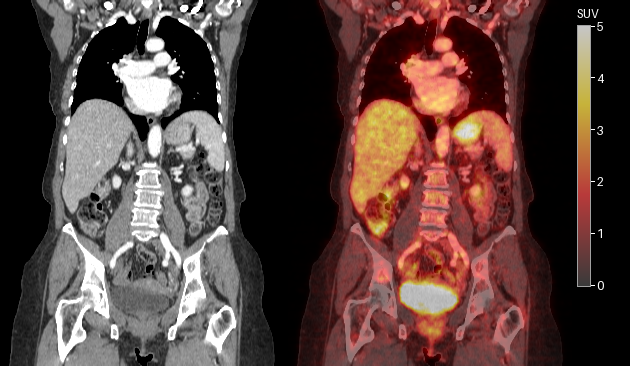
PET/CT with FDG, coronal view; left: CT; right: fused PET/CT.
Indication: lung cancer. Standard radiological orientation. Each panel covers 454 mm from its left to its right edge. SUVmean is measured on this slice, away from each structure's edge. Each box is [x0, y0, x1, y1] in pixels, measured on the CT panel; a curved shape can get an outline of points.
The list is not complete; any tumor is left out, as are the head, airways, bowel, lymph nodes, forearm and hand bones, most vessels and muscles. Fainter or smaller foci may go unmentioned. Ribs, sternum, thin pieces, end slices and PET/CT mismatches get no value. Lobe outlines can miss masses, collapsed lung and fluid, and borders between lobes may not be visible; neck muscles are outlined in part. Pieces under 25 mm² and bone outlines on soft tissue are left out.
The plane lies in the middle of the trunk.
Anatomy and uptake:
Left adrenal gland: [167, 148, 173, 153]
Urinary bladder: [112, 285, 168, 316]; peak above SUV 5, the top of the scale
Left kidney: [181, 186, 192, 194]
Right kidney: [112, 175, 121, 187]
Liver: [61, 99, 132, 213]; SUVmean 2.9
Left lower lobe: [161, 77, 218, 127]; SUVmean 0.7, well below the liver
Right lower lobe: [71, 79, 122, 112] and [131, 114, 147, 140]; SUVmean 0.6, well below the liver
Right middle lobe: [78, 71, 121, 85]; SUVmean 0.6, well below the liver
Left upper lobe: [156, 17, 213, 87]; SUVmean 0.6, well below the liver
Right upper lobe: [76, 17, 138, 76]; SUVmean 0.6, well below the liver
Pancreas: [180, 152, 193, 159]
Spleen: [178, 111, 223, 170]; SUVmean 2.3, below the liver
Stomach: [166, 120, 191, 145]; SUVmean 4.3, above the liver
Myocardium: [171, 96, 178, 104]
Left atrium: [128, 77, 168, 112]; SUVmean 2.5, similar to the liver
Right atrium: [126, 99, 136, 112]
Aorta: [148, 126, 160, 157] and [146, 39, 163, 52]; SUVmean 2.4, below the liver
Left iliac artery: outline 161,233 165,233 170,245 178,253 180,257 179,266 177,266 172,253 168,249 165,249 160,239; SUVmean 1.9, below the liver
Right iliac artery: outline 126,242 131,242 131,245 117,255 114,266 110,267 109,263 114,253
Left iliac vein: [151, 238, 163, 252] and [169, 259, 178, 277]; SUVmean 1.9, below the liver
Right iliac vein: [114, 261, 121, 273] and [125, 231, 132, 241]
Inferior vena cava: [126, 145, 132, 157] and [130, 109, 141, 113]
Portal and splenic vein: [176, 146, 194, 151]
Pulmonary artery: [120, 53, 168, 76]; SUVmean 2.2, below the liver
Left gluteus medius: [205, 235, 236, 301]; SUVmean 0.8
Right gluteus medius: [47, 235, 74, 301]; SUVmean 0.8
Left gluteus minimus: outline 202,263 204,265 204,275 215,295 215,301 210,299 204,288 202,272 200,271; SUVmean 0.9
Right gluteus minimus: outline 78,253 81,253 84,257 84,275 77,290 71,292 69,296 62,297 75,279 78,271; SUVmean 0.8
Left iliopsoas: outline 163,173 168,178 172,202 182,221 182,247 187,248 197,238 205,235 201,245 188,256 181,256 177,246 172,243 167,234 163,202 165,186 161,181; SUVmean 1.0
Right iliopsoas: outline 128,182 131,182 132,204 124,239 103,264 91,252 87,251 78,235 88,238 99,248 103,248 106,245 106,227 120,204 122,193; SUVmean 0.8
Left ilium, acetabulum and ischium: outline 219,225 224,227 226,234 217,235 210,241 206,241 199,253 199,279 201,280 204,296 197,300 194,312 190,312 175,328 173,339 167,339 167,328 177,322 181,297 186,284 183,263 190,255 193,255 202,247 206,238 212,235; SUVmean 1.1
Right ilium and acetabulum: outline 66,223 70,223 74,234 86,251 91,253 103,265 103,286 105,287 108,313 106,318 101,312 94,309 98,301 97,295 92,290 85,290 82,286 86,271 84,253 73,239 73,236 62,230 63,225; SUVmean 1.1
Right inferior pubic (ischiopubic) ramus and ischium: [110, 325, 117, 339]
Left clavicle: [180, 6, 187, 12]
Right clavicle: [104, 2, 111, 8]
Left femur: [205, 306, 235, 352] and [194, 298, 204, 307]; SUVmean 0.8
Right femur: [56, 289, 99, 361]; SUVmean 0.8
Left humerus: [216, 0, 239, 16]; SUVmean 0.9
Right humerus: [62, 0, 72, 8]
Vertebrae (parts of six levels): [141, 2, 150, 7] and [144, 163, 154, 166] and [136, 171, 159, 187] and [134, 190, 162, 207] and [131, 208, 158, 226] and [132, 231, 155, 239]; SUVmean 2.1
Right ribs: [106, 21, 115, 25] and [90, 32, 97, 37] and [82, 43, 86, 50] and [76, 56, 80, 63] and [73, 69, 77, 76] and [71, 83, 75, 89] and [68, 98, 72, 106] and [65, 116, 69, 125] and [63, 135, 65, 144] and [59, 163, 62, 170]
Left ribs: [178, 19, 187, 25] and [195, 30, 201, 35] and [207, 43, 211, 50] and [211, 56, 215, 63] and [214, 69, 217, 76] and [216, 83, 218, 89] and [216, 94, 219, 104] and [217, 113, 221, 123] and [222, 133, 225, 142] and [226, 161, 227, 170]